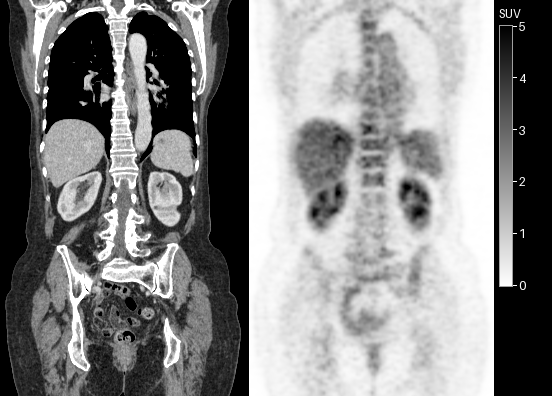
FDG PET/CT, coronal slice; CT on the left, PET in inverted gray scale on the right.
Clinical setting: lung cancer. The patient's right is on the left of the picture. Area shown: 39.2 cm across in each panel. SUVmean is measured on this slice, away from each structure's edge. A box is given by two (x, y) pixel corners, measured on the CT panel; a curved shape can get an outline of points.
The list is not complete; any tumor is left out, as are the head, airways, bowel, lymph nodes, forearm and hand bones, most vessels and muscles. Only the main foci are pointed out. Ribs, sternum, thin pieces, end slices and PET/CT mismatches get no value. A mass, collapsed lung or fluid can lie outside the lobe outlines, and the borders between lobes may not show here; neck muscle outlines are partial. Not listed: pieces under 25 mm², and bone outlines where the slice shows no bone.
The plane lies in the back part of the trunk.
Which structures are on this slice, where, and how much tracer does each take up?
[{"structure": "left kidney", "location": "(147, 171)-(181, 226)"}, {"structure": "right kidney", "location": "(57, 171)-(100, 220)"}, {"structure": "liver", "location": "(44, 119)-(104, 186)", "uptake": "SUVmean about 2.9 outside the focus"}, {"structure": "left lower lobe", "location": "(150, 68)-(193, 138) and (141, 141)-(151, 159) and (192, 147)-(196, 155)", "uptake": "SUVmean about 0.6, well below the liver"}, {"structure": "right lower lobe", "location": "(46, 59)-(113, 155) and (95, 85)-(99, 90)", "uptake": "SUVmean about 0.6, well below the liver"}, {"structure": "left upper lobe", "location": "(129, 12)-(191, 71)", "uptake": "SUVmean about 0.5, well below the liver"}, {"structure": "right upper lobe", "location": "(49, 12)-(111, 75)", "uptake": "SUVmean about 0.5, well below the liver"}, {"structure": "spleen", "location": "(150, 129)-(193, 176)", "uptake": "SUVmean about 2.5, similar to the liver"}, {"structure": "aorta", "location": "(129, 34)-(151, 150)", "uptake": "SUVmean about 2.1, below the liver"}, {"structure": "pulmonary artery", "location": "(154, 69)-(157, 74)"}, {"structure": "left gluteus maximus", "location": "(182, 278)-(210, 393)", "uptake": "SUVmean about 0.6"}, {"structure": "right gluteus maximus", "location": "(31, 287)-(60, 395)", "uptake": "SUVmean about 0.6"}, {"structure": "left gluteus medius", "location": "(173, 250)-(191, 303)", "uptake": "SUVmean about 0.7"}, {"structure": "right gluteus medius", "location": "(47, 251)-(66, 304)", "uptake": "SUVmean about 0.8"}, {"structure": "left psoas", "location": "(139, 182)-(141, 191)"}, {"structure": "right iliacus", "location": "(70, 252)-(81, 269)"}, {"structure": "right psoas", "location": "(103, 178)-(109, 198)"}, {"structure": "left ilium", "location": "(153, 242)-(177, 297)", "uptake": "SUVmean about 1.9"}, {"structure": "left ischium", "location": "(164, 319)-(179, 366)", "uptake": "SUVmean about 1.1"}, {"structure": "right ilium and ischium", "location": "outline (57, 245) (66, 246) (72, 266) (79, 274) (85, 275) (85, 284) (83, 286) (86, 292) (77, 302) (75, 309) (81, 324) (81, 351) (85, 361) (88, 362) (88, 369) (86, 370) (72, 363) (68, 352) (68, 343) (72, 336) (73, 306) (70, 301) (68, 272) (56, 248)", "uptake": "SUVmean about 1.3"}, {"structure": "sacrum", "location": "(101, 261)-(156, 291) and (86, 275)-(93, 289)", "uptake": "SUVmean about 1.7"}, {"structure": "left humerus", "location": "(186, 0)-(208, 8)", "uptake": "SUVmean about 0.6"}, {"structure": "right humerus", "location": "(29, 0)-(52, 8)", "uptake": "SUVmean about 0.4"}, {"structure": "left scapula", "location": "outline (175, 0) (185, 0) (190, 6) (195, 9) (201, 9) (202, 12) (205, 78) (204, 86) (200, 93) (197, 93) (197, 90) (202, 75) (202, 66) (196, 38) (191, 22) (185, 13) (181, 10) (175, 11) (172, 8) (172, 2)", "uptake": "SUVmean about 0.9"}, {"structure": "right scapula", "location": "outline (59, 0) (64, 1) (65, 9) (64, 11) (56, 10) (45, 24) (36, 66) (38, 91) (35, 91) (35, 56) (33, 50) (35, 9) (44, 9) (52, 1)", "uptake": "SUVmean about 1.0"}, {"structure": "vertebrae (parts of 18 levels)", "location": "(125, 0)-(132, 2) and (103, 2)-(137, 18) and (109, 19)-(127, 31) and (112, 32)-(126, 43) and (114, 45)-(125, 56) and (114, 57)-(123, 68) and (114, 70)-(122, 81) and (113, 83)-(123, 93) and (112, 94)-(126, 106) and (110, 109)-(128, 120) and (111, 122)-(130, 135) and (110, 137)-(133, 151) and (109, 154)-(137, 170) and (112, 172)-(136, 187) and (111, 194)-(116, 202) and (131, 194)-(135, 202) and (103, 209)-(116, 226) and (126, 209)-(144, 228) and (97, 225)-(114, 239) and (125, 225)-(149, 243) and (98, 240)-(113, 259) and (126, 240)-(149, 256) and (108, 257)-(127, 264)", "uptake": "SUVmean about 2.8"}, {"structure": "right ribs", "location": "(75, 6)-(103, 16) and (105, 19)-(107, 22) and (58, 27)-(65, 33) and (49, 43)-(53, 48) and (45, 56)-(48, 63) and (43, 69)-(47, 76) and (43, 86)-(47, 93) and (42, 99)-(46, 108) and (42, 119)-(45, 129) and (40, 141)-(43, 151) and (42, 167)-(45, 175) and (46, 195)-(48, 200)"}, {"structure": "left ribs", "location": "(137, 3)-(152, 9) and (128, 17)-(130, 21) and (168, 22)-(176, 30) and (183, 38)-(188, 44) and (188, 49)-(191, 55) and (191, 64)-(193, 70) and (192, 77)-(195, 84) and (192, 92)-(193, 99) and (192, 112)-(196, 123) and (196, 135)-(198, 144) and (196, 160)-(198, 170) and (191, 186)-(193, 194)"}]
Increased uptake in or close to the left kidney lies at (154, 183)-(161, 193), (164, 207)-(174, 216) and (166, 189)-(169, 193); brightest of these: peak over SUV 5, where the scale ends. Increased uptake in or close to the right kidney lies at (63, 208)-(69, 216), (71, 194)-(74, 199) and (86, 187)-(91, 196); highest among them: peak over SUV 5, where the scale ends.
A focus of increased uptake lies in the liver, at (85, 136)-(94, 141); peak SUV 4.8 in this picture.